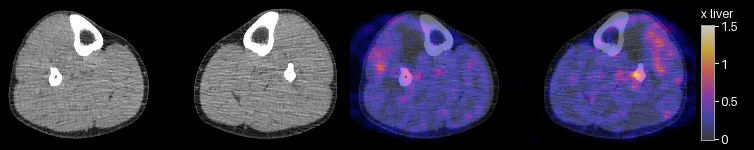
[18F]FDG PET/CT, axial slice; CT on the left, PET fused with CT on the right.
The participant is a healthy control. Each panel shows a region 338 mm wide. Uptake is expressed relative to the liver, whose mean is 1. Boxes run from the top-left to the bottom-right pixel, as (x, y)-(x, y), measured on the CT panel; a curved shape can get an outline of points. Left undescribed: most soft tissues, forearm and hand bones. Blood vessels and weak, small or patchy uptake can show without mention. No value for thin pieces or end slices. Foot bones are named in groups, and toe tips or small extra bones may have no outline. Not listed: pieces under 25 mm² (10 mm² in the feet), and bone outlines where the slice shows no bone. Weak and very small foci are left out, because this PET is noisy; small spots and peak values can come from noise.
Lower legs.
Structures:
Left fibula: (284, 63)-(294, 81)
Right fibula: (49, 67)-(61, 86)
Left tibia: (243, 11)-(278, 56); mean uptake 0.3 times the liver's
Right tibia: (70, 14)-(102, 56); mean uptake 0.3 times the liver's